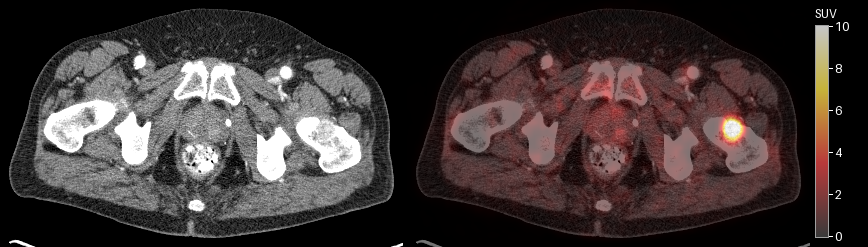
FDG PET/CT, axial slice; left: CT; right: fused PET/CT.
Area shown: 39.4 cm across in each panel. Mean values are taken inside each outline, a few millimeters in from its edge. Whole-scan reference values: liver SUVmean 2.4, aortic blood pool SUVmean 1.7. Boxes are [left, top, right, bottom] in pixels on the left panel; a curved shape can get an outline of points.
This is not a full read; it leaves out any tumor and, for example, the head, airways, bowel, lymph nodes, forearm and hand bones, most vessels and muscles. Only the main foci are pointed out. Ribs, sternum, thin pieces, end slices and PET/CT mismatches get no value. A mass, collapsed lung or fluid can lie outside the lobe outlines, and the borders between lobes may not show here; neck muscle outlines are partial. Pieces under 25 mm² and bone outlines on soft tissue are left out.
The slice passes through the pelvis.
| Structure | Location | Uptake |
|---|---|---|
| left femoral artery | [280, 66, 292, 78] | - |
| right femoral artery | [134, 55, 144, 66] | - |
| left femoral vein | [267, 69, 278, 82] | - |
| right femoral vein | [145, 61, 153, 69] | - |
| left gluteus maximus | [223, 175, 363, 217] | SUVmean 0.8 |
| right gluteus maximus | [37, 153, 170, 211] | SUVmean 0.8 |
| left iliopsoas | [296, 84, 330, 114] | SUVmean 0.9 |
| right iliopsoas | [91, 67, 124, 92] | SUVmean 1.0 |
| left ischium | [257, 132, 289, 180] | SUVmean 1.1 |
| left pubic bone | [208, 64, 239, 105] | SUVmean 1.5 |
| right ischium | [117, 121, 150, 163] | SUVmean 0.8 |
| right pubic bone | [174, 63, 207, 98] | SUVmean 1.9 |
| coccyx or lowest sacrum | [190, 200, 202, 209] | - |
| left femur | [293, 115, 360, 172] | SUVmean 0.6 away from the focus |
| right femur | [44, 97, 127, 151] | SUVmean 0.6 |
A focus of increased uptake lies in the left femur, at [315, 116, 336, 142]; peak above SUV 10, the top of the scale.